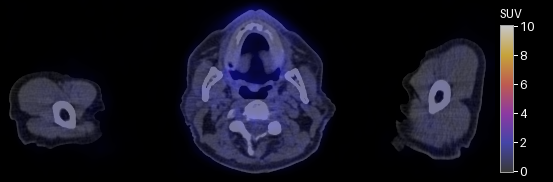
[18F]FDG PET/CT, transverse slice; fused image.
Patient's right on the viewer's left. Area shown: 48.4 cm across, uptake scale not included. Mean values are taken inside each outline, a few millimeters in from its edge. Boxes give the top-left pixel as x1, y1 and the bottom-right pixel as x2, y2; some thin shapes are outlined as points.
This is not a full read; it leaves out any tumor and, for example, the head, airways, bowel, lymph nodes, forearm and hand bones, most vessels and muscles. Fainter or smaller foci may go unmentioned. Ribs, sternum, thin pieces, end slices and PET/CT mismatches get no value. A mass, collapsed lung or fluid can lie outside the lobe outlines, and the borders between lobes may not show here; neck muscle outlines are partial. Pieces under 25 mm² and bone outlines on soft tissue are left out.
Level of the upper cervical spine.
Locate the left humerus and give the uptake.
At x1=429 y1=79 x2=450 y2=112; SUVmean 0.7.
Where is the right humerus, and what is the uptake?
At x1=52 y1=100 x2=75 y2=128; SUVmean 0.6.
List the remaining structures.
Cervical vertebrae (parts of two levels): x1=246 y1=100 x2=268 y2=117 and x1=227 y1=109 x2=234 y2=117 and x1=232 y1=121 x2=252 y2=154 and x1=230 y1=121 x2=238 y2=128 and x1=269 y1=121 x2=280 y2=133